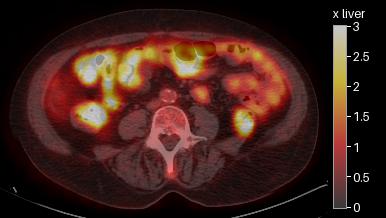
FDG PET/CT, axial view; fused image.
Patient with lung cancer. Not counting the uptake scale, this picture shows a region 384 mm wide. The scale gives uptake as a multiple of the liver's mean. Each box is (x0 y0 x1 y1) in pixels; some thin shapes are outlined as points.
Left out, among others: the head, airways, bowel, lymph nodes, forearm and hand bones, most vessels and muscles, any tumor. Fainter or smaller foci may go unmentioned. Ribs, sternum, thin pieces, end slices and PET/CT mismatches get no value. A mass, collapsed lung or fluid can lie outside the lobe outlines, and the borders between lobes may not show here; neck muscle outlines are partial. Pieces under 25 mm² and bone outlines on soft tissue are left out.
Abdomen.
On this slice:
Aorta: (161 89 176 100)
Inferior vena cava: (150 100 159 107)
Left deep back muscles: (176 148 221 186); mean uptake 0.3 times the liver's
Right deep back muscles: (116 150 165 188); mean uptake 0.3 times the liver's
Left psoas: (192 107 216 137); mean uptake 0.3 times the liver's
Right psoas: (120 110 147 138); mean uptake 0.4 times the liver's
Vertebra: outline 166,106 180,109 185,115 189,131 194,136 205,138 189,147 179,147 172,157 170,171 163,154 147,144 153,117 159,109; mean uptake 0.8 times the liver's
Further areas of uptake in the abdomen or pelvis: (75 51 117 108), (117 49 153 85), (172 49 202 75), (78 103 106 126) and (235 111 252 134); highest among them: peak above 3 times the liver's mean, the top of the scale.